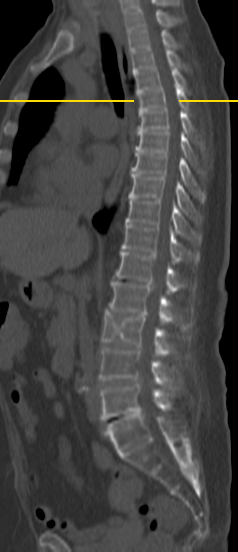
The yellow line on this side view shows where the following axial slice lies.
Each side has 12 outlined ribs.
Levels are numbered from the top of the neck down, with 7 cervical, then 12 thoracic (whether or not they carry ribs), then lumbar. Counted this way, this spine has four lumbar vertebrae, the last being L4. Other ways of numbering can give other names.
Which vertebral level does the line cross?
Level: T5.
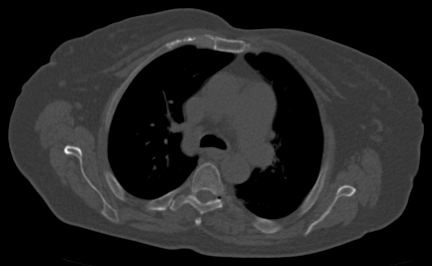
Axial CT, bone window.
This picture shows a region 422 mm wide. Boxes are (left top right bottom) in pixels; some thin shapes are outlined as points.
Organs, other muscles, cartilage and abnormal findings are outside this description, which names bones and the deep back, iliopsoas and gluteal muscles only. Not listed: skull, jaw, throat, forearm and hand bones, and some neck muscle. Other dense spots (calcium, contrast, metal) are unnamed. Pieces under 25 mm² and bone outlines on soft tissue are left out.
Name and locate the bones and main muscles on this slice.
[{"structure": "part of T4", "location": "(195 217 201 223)"}, {"structure": "T5 vertebra", "location": "(169 163 222 213)"}, {"structure": "left 4th rib", "location": "outline 323,167 325,167 324,179 316,199 304,213 300,214 303,203 311,193"}, {"structure": "left 5th rib", "location": "(252 217 279 233)"}, {"structure": "right 3rd rib", "location": "outline 160,47 165,49 138,69 125,87 114,106 106,129 106,115 117,90 129,75"}, {"structure": "right 4th rib", "location": "(106 172 125 200)"}, {"structure": "right 5th rib", "location": "(148 190 178 210)"}, {"structure": "sternum", "location": "(212 37 247 52)"}, {"structure": "left scapula", "location": "outline 343,185 352,186 355,189 354,193 350,196 339,197 329,212 306,232 308,227 324,213 333,201 337,189"}, {"structure": "right scapula", "location": "outline 67,145 77,146 81,150 83,172 115,210 117,214 115,220 102,213 103,202 100,195 84,177 78,158 64,152"}, {"structure": "left deep back muscles", "location": "(205 212 242 233)"}, {"structure": "right deep back muscles", "location": "(166 206 194 223)"}]